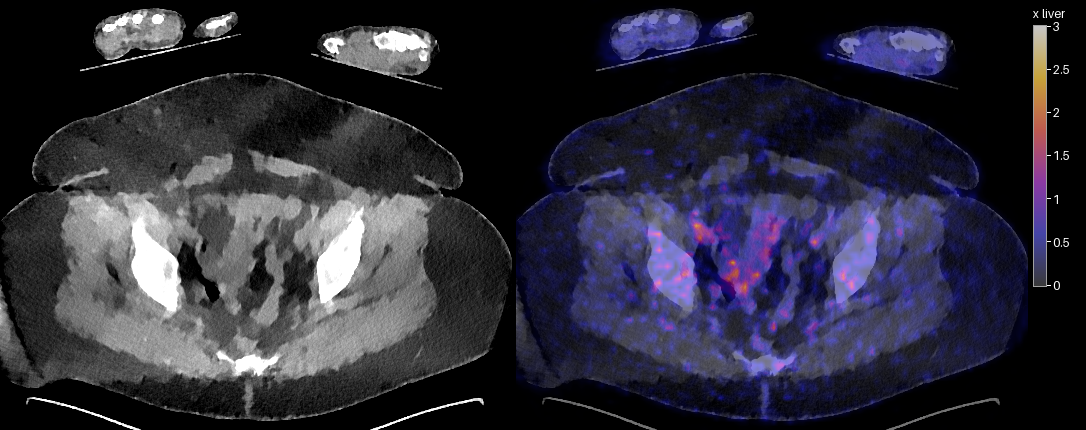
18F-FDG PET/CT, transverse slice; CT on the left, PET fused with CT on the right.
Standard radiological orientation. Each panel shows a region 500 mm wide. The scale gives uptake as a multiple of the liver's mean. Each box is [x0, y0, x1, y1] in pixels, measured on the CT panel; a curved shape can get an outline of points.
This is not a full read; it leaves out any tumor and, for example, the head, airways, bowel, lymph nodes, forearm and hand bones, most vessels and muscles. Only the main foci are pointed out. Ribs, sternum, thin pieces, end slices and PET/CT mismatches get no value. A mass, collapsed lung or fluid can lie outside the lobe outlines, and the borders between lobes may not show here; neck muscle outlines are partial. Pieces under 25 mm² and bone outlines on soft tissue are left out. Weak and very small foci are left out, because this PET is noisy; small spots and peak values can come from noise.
Pelvic level.
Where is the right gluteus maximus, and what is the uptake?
Outline 74,272 80,275 86,290 98,300 120,311 143,315 200,341 219,361 220,370 208,376 180,373 69,327 61,317 58,300 64,284; mean uptake 0.2 times the liver's.
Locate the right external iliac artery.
At [174, 218, 185, 225].
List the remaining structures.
Right external iliac vein: [180, 223, 196, 240]
Left gluteus medius: [352, 208, 422, 302]; mean uptake 0.3 times the liver's
Right gluteus medius: [64, 214, 114, 294]; mean uptake 0.3 times the liver's
Left external iliac artery: [304, 218, 313, 227]
Right iliopsoas: [131, 203, 177, 248]; mean uptake 0.2 times the liver's
Right ilium and acetabulum: [130, 223, 177, 312]; mean uptake 0.7 times the liver's
Left ilium: [316, 216, 363, 304]; mean uptake 0.6 times the liver's
Left gluteus minimus: [354, 214, 384, 288]; mean uptake 0.3 times the liver's
Sacrum: [219, 354, 275, 375]; mean uptake 0.5 times the liver's
Right gluteus minimus: [107, 218, 143, 296]; mean uptake 0.3 times the liver's
Left gluteus maximus: [284, 277, 431, 374]; mean uptake 0.2 times the liver's
Left iliopsoas: [309, 194, 364, 250]; mean uptake 0.3 times the liver's
Left external iliac vein: [294, 228, 308, 248]; mean uptake 1.0 times the liver's